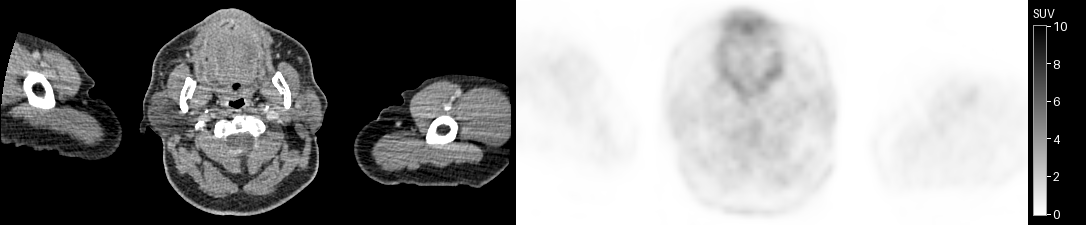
FDG PET/CT, axial view; left: CT; right: PET, darker meaning more uptake.
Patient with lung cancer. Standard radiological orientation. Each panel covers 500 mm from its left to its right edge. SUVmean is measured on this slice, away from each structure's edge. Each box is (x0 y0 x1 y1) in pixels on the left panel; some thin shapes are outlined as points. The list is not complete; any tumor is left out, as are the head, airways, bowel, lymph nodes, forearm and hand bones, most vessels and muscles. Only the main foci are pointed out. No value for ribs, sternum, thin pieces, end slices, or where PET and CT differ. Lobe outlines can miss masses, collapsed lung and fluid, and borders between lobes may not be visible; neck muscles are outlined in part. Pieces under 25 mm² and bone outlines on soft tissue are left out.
Level of the upper cervical spine.
Left humerus, (426 115 457 144), SUVmean 0.6. Right humerus, (24 71 54 109), SUVmean 0.6. The cervical vertebrae (parts of two levels) are at (226 118 257 135) and (254 119 263 132) and (215 121 227 137) and (195 122 205 129).
A focus of increased uptake lies at the level of the upper neck, over 4 cm in front of the spine, near the midline, at (213 18 247 35); peak SUV 4.9 in this picture. There is a focus of increased uptake at the level of the upper neck, over 4 cm in front of the spine (peak SUV 4.4 in this picture), at (249 65 264 80). A focus of increased uptake lies at the level of the upper neck, right of the midline, in front of the spine, at (216 79 227 92); peak SUV 4.1 in this picture. A focus of increased uptake lies at the level of the upper neck, near the midline, in front of the spine, at (243 83 248 88); peak SUV 3.8 in this picture. A focus of increased uptake lies at the level of the upper neck, over 4 cm in front of the spine, at (208 69 213 76); peak SUV 3.7 in this picture.